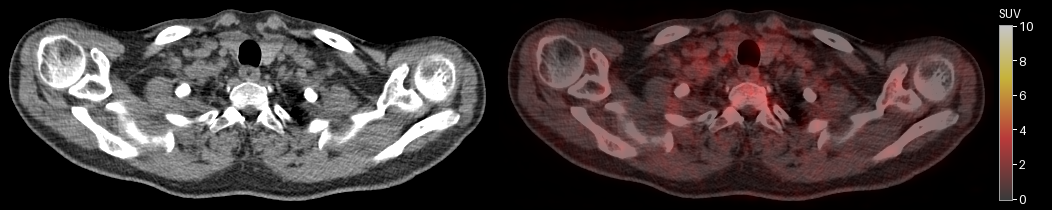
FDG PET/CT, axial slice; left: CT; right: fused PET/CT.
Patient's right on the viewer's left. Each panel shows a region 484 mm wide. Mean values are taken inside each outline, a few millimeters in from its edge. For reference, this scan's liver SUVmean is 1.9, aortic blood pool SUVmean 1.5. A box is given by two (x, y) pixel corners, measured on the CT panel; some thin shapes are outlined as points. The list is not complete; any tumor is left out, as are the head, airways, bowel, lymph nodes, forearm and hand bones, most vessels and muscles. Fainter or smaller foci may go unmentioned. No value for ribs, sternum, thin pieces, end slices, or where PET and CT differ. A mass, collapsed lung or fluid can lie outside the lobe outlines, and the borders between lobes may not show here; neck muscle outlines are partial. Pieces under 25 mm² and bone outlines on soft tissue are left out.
Lower neck and top of the chest.
Left upper lobe at (292, 109)-(299, 116). Left thyroid lobe (259, 40)-(281, 64): SUVmean 1.4, below the liver. Right thyroid lobe: (222, 33)-(250, 54). Left deep back muscles (253, 129)-(286, 161): SUVmean 0.9. The right deep back muscles are at (206, 128)-(242, 158), SUVmean 0.9. Left clavicle (312, 29)-(353, 52): SUVmean 0.5. The right clavicle is at (155, 26)-(191, 44), SUVmean 0.9. The left humerus is at (414, 54)-(456, 102), SUVmean 0.6. Right humerus, (36, 34)-(85, 88), SUVmean 0.5. Left scapula, outline (402, 64) (407, 66) (402, 85) (416, 92) (423, 107) (414, 111) (388, 108) (382, 117) (367, 121) (361, 128) (348, 128) (347, 124) (355, 116) (377, 109) (393, 71) and outline (448, 108) (457, 116) (454, 121) (414, 138) (394, 156) (372, 160) (414, 124) and (320, 132)-(337, 146), SUVmean 1.3. Right scapula, outline (93, 49) (100, 51) (108, 62) (109, 100) (132, 109) (135, 124) (142, 132) (152, 135) (171, 132) (173, 144) (168, 151) (164, 145) (148, 148) (143, 143) (137, 146) (141, 152) (136, 156) (114, 155) (103, 149) (95, 134) (72, 113) (73, 107) (87, 102) (68, 89) (84, 74) (92, 75) (98, 71) (90, 54), SUVmean 1.0. Vertebrae (parts of two levels) (230, 82)-(266, 105) and (258, 105)-(283, 133) and (210, 108)-(243, 131): SUVmean 2.2. Right ribs at (176, 85)-(189, 96) and (195, 110)-(218, 122) and (167, 115)-(192, 125). Left ribs: (304, 89)-(315, 101) and (273, 104)-(289, 119) and (309, 120)-(326, 131).